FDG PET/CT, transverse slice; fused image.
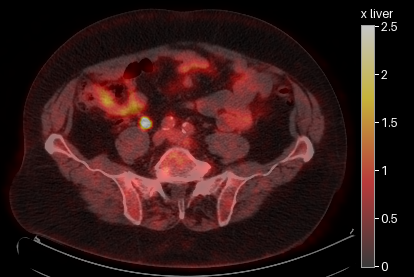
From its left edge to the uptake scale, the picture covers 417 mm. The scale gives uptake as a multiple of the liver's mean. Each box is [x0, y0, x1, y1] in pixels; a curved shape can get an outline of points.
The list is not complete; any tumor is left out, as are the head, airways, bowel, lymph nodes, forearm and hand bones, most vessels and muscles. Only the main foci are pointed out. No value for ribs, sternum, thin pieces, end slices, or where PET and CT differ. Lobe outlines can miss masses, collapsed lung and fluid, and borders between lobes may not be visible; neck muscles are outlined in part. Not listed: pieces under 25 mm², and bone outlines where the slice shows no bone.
Pelvic level.
Left common iliac artery: [182, 122, 194, 134]. Right common iliac artery at [161, 117, 174, 130]. The left common iliac vein is at [167, 130, 188, 144]. Right common iliac vein: [152, 130, 166, 145]. Left deep back muscles [188, 202, 213, 230]: mean uptake 0.3 times the liver's. The right deep back muscles are at [145, 200, 175, 228], mean uptake 0.4 times the liver's. Left gluteus maximus, [237, 196, 264, 217], mean uptake 0.3 times the liver's. Right gluteus maximus, [80, 191, 121, 222], mean uptake 0.3 times the liver's. Left gluteus medius, outline 297,159 301,160 302,165 291,179 249,200 240,198 241,191 248,183 267,177, mean uptake 0.3 times the liver's. The right gluteus medius is at outline 55,155 60,155 108,181 119,191 120,200 113,201 66,177 56,166, mean uptake 0.4 times the liver's. Left psoas, [207, 132, 246, 160], mean uptake 0.4 times the liver's. The left iliacus is at [235, 160, 274, 174]. Left iliopsoas at [279, 144, 292, 157]. The right psoas is at [117, 128, 148, 160], mean uptake 0.4 times the liver's. Right iliacus: [89, 157, 123, 172]. The left ilium is at outline 303,136 311,144 311,157 307,161 297,158 279,164 267,175 256,175 246,180 237,190 227,223 220,225 218,198 230,173 248,177 267,172 287,157 298,139, mean uptake 0.6 times the liver's. Right ilium outline 52,134 60,135 68,149 92,167 112,175 125,172 128,174 141,206 141,219 138,224 124,214 122,193 110,177 90,170 83,163 63,153 51,153 46,149 45,143: mean uptake 0.7 times the liver's. The sacrum is at [129, 171, 229, 200], mean uptake 0.6 times the liver's. Vertebra, [155, 148, 208, 173] and [179, 201, 182, 207], mean uptake 0.9 times the liver's.
There is increased uptake outside the named organs at [141, 118, 150, 127] (peak over 2.5 x liver, where the scale ends).